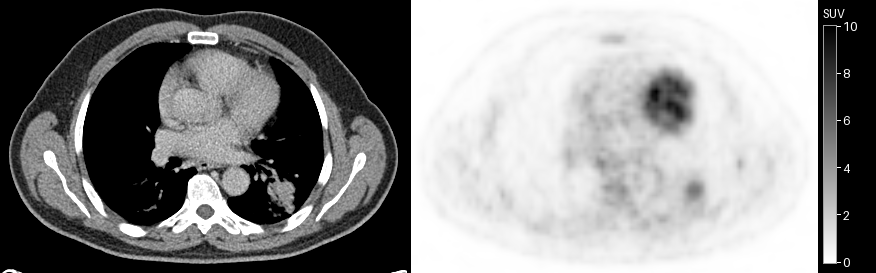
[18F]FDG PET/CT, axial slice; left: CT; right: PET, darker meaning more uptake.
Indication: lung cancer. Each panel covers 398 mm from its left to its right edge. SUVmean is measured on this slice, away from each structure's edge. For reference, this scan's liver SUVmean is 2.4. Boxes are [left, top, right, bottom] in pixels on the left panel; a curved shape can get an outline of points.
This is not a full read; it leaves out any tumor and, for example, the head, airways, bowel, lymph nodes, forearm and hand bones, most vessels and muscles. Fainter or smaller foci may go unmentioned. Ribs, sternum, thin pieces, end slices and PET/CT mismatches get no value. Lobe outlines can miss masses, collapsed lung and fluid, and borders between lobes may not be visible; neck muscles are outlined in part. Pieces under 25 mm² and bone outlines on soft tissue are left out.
The slice passes through the chest.
| Structure | Location | Uptake |
|---|---|---|
| left lower lobe | [229, 151, 322, 224] | SUVmean about 1.3, below the liver |
| right lower lobe | [96, 162, 195, 225] | SUVmean about 0.8, well below the liver |
| right middle lobe | [136, 102, 159, 161] | - |
| left upper lobe | [252, 60, 322, 157] | SUVmean about 0.8, well below the liver |
| right upper lobe | [83, 43, 188, 185] | SUVmean about 0.4, well below the liver |
| myocardium | [224, 72, 279, 130] | SUVmean about 6.5, well above the liver |
| left atrium | [178, 117, 243, 157] | SUVmean about 2.0, below the liver |
| right atrium | [156, 69, 179, 113] | SUVmean about 1.6, below the liver |
| left ventricle | [246, 88, 263, 111] | - |
| right ventricle | [187, 51, 251, 93] | SUVmean about 1.5, below the liver |
| aorta | [173, 88, 211, 116] and [221, 168, 249, 196] | SUVmean about 1.9, below the liver |
| pulmonary artery | [156, 149, 169, 162] | - |
| left deep back muscles | [209, 226, 242, 245] | SUVmean about 1.0 |
| right deep back muscles | [164, 226, 199, 244] | SUVmean about 1.2 |
| left scapula | outline 360,153 365,157 362,167 337,200 317,219 324,205 338,194 349,179 355,158 | - |
| right scapula | outline 47,151 53,153 67,188 85,207 89,216 70,197 64,189 59,175 46,163 44,153 | - |
| sternum | [188, 32, 217, 44] | - |
| vertebrae (parts of two levels) | outline 195,175 208,175 217,185 222,197 220,213 239,229 237,233 227,230 220,222 203,224 192,221 182,230 173,230 192,210 187,189 190,178 and [198, 225, 209, 233] | SUVmean about 3.0 away from the focus |
| right ribs | [75, 95, 88, 153] and [84, 182, 105, 216] and [161, 200, 189, 225] and [121, 225, 145, 236] | - |
| left ribs | [312, 86, 326, 128] and [318, 154, 331, 185] and outline 224,201 234,214 256,225 260,230 242,232 222,211 221,206 and [281, 208, 309, 231] | - |
A focus of increased uptake lies in the chest, left of the midline, next to the left lower lobe, at [274, 181, 292, 201]; peak SUV 5.3 in this picture. A focus of increased uptake lies in the spine, at [209, 187, 213, 193]; peak SUV 4.4 in this picture.